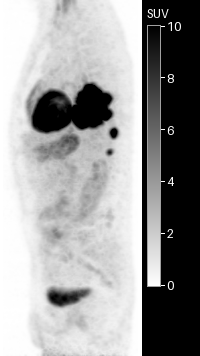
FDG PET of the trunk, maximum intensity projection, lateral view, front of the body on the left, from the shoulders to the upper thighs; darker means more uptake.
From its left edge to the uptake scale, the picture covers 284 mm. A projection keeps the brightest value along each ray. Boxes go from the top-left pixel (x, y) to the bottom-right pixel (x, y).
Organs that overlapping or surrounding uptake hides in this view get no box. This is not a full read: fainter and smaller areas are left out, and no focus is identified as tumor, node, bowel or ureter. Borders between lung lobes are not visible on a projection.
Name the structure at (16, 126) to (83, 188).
Stomach, peak SUV 8.8 in this picture.
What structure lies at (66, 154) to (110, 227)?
Kidney region, peak SUV 4.6 in this picture.
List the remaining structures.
Heart: (22, 79) to (80, 136); peak above SUV 10, the top of the scale
Urinary bladder: (43, 284) to (92, 314); peak above SUV 10, the top of the scale
An area of increased uptake lies at the level of the chest, covering (71, 73) to (115, 131); peak above SUV 10, the top of the scale. Focal uptake at the level of the lower chest or upper abdomen, at (107, 125) to (119, 140): peak above SUV 10, the top of the scale. Focal uptake at the level of the lower neck, at (60, 0) to (75, 15): peak SUV 4.4 in this picture. There is a focus of increased uptake at the level of the lower neck (peak SUV 4.1 in this picture), at (54, 2) to (61, 17).
Further areas of uptake project over the abdomen or pelvis at (51, 227) to (62, 239), (104, 148) to (113, 156) and (58, 197) to (66, 204); brightest of these: peak SUV 9.4 in this picture.